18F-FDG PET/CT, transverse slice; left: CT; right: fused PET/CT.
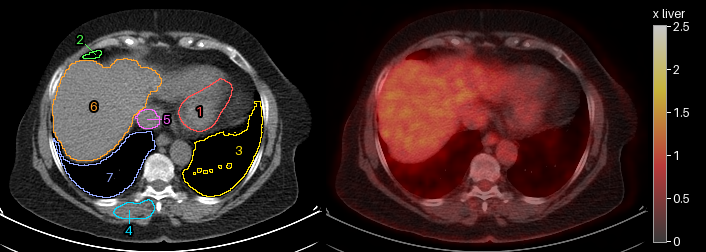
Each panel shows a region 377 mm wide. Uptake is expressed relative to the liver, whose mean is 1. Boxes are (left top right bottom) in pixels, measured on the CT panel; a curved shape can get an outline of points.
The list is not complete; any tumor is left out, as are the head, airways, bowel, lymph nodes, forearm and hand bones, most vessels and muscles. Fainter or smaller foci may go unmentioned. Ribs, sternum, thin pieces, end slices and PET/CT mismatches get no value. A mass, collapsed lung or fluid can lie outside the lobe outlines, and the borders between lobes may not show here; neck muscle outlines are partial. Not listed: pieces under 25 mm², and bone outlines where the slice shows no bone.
Level of the lung bases and upper abdomen.
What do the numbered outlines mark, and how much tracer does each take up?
1: myocardium
2: right middle lobe
3: left lower lobe, mean uptake 0.3 times the liver's
4: right deep back muscles, mean uptake 0.3 times the liver's
5: inferior vena cava
6: liver, here 1.1 times the whole liver's mean
7: right lower lobe, mean uptake 0.5 times the liver's
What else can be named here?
Left upper lobe: (254 93 260 100)
Right ventricle: (156 65 220 101); mean uptake 0.5 times the liver's
Aorta: (170 141 191 165); mean uptake 0.7 times the liver's
Left deep back muscles: (163 199 204 218); mean uptake 0.3 times the liver's
Vertebrae (parts of three levels): (147 154 167 163) and (144 163 173 181) and (135 187 183 202) and (156 202 160 209)
Right ribs: (50 68 61 94) and (50 139 63 174) and (97 199 118 205)
Left ribs: (231 50 248 67) and (261 97 267 123) and (244 150 261 182) and (195 197 217 203)